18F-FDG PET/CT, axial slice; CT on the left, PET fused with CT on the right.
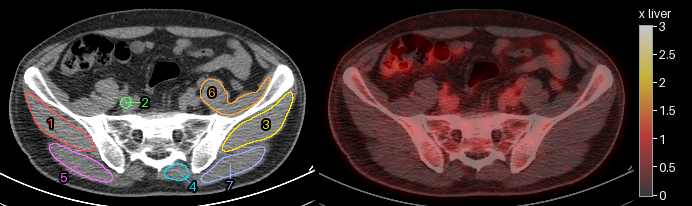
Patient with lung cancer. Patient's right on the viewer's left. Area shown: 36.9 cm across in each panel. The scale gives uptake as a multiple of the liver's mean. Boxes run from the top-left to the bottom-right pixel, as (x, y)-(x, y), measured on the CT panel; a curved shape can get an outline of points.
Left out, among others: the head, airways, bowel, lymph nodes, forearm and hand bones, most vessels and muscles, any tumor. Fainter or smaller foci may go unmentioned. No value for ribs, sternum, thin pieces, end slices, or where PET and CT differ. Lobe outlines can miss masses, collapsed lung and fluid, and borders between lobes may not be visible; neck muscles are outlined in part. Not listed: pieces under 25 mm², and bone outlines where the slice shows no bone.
Pelvic level.
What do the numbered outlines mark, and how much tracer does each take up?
1: right gluteus medius, mean uptake 0.3 times the liver's
2: right iliac vein
3: left gluteus medius, mean uptake 0.3 times the liver's
4: left deep back muscles, mean uptake 0.3 times the liver's
5: right gluteus maximus, mean uptake 0.3 times the liver's
6: left iliopsoas, mean uptake 0.3 times the liver's
7: left gluteus maximus, mean uptake 0.2 times the liver's
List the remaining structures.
Left iliac artery: (197, 79)-(202, 87)
Right iliac artery: (119, 88)-(127, 97)
Left iliac vein: (183, 94)-(198, 106)
Right deep back muscles: (127, 162)-(152, 179); mean uptake 0.3 times the liver's
Right iliopsoas: (50, 80)-(119, 115); mean uptake 0.4 times the liver's
Left ilium: outline (280, 65) (291, 72) (291, 85) (271, 103) (234, 124) (225, 134) (209, 165) (194, 172) (191, 165) (193, 151) (212, 130) (217, 116) (236, 117) (250, 109) (266, 92); mean uptake 0.6 times the liver's
Right ilium: outline (31, 67) (38, 70) (50, 92) (70, 111) (84, 117) (101, 116) (103, 129) (121, 152) (121, 172) (102, 159) (92, 136) (81, 123) (46, 102) (29, 87) (24, 75); mean uptake 0.7 times the liver's
Sacrum: (102, 114)-(214, 170); mean uptake 0.7 times the liver's